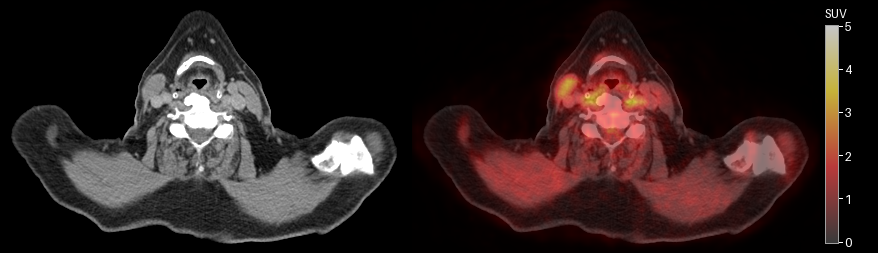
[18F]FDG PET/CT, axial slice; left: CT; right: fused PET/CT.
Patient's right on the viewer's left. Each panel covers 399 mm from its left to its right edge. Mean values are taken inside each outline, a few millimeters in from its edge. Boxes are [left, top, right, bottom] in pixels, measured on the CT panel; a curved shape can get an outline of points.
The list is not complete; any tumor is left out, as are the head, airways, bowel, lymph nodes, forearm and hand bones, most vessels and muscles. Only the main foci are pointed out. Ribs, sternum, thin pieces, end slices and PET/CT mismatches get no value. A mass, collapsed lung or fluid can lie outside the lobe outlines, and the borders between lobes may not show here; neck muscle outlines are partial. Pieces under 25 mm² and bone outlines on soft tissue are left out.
The slice passes through the middle of the neck.
Outlined structures:
- Left deep back muscles (part): [208, 149, 230, 174]; SUVmean about 1.1
- Right deep back muscles (part): [161, 152, 184, 173]; SUVmean about 1.0
- Left clavicle: [311, 141, 340, 170]; SUVmean about 0.9
- Left scapula: [339, 137, 372, 176]; SUVmean about 0.5
- Cervical vertebrae (parts of two levels): [168, 94, 232, 127] and [170, 125, 187, 136] and [216, 125, 230, 136] and [194, 142, 207, 150]; SUVmean about 1.8